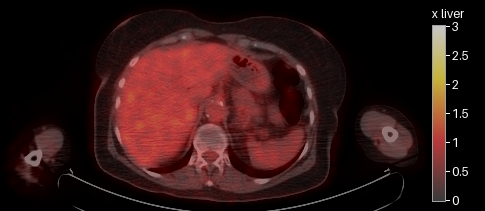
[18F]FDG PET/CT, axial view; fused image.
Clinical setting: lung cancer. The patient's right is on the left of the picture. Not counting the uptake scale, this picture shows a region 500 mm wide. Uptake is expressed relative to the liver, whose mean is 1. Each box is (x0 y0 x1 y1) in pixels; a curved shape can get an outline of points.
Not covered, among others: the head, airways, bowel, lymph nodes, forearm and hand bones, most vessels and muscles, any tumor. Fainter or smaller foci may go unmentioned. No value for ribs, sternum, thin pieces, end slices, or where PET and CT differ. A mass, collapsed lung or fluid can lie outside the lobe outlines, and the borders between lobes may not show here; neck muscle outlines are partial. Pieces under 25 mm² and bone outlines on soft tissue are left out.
Lower chest and upper abdomen.
[{"structure": "liver", "location": "(119 44 243 167)", "uptake": "here 1.0 times the whole liver's mean"}, {"structure": "lower lobe of the left lung", "location": "outline 229,149 234,157 247,167 262,172 283,167 294,159 275,175 258,177 235,167 230,160"}, {"structure": "lower lobe of the right lung", "location": "(153 150 191 172)"}, {"structure": "pancreas", "location": "(235 90 256 112)"}, {"structure": "spleen", "location": "(247 129 302 168)", "uptake": "about 0.7 x liver"}, {"structure": "stomach with its contents", "location": "(230 55 270 93) and (237 108 261 125)", "uptake": "about 0.6 x liver"}, {"structure": "aorta", "location": "(205 100 225 121)", "uptake": "about 0.8 x liver"}, {"structure": "left paraspinal muscles", "location": "(214 171 252 191)", "uptake": "about 0.4 x liver"}, {"structure": "right paraspinal muscles", "location": "(167 169 205 187)", "uptake": "about 0.4 x liver"}, {"structure": "left humerus", "location": "(382 127 397 141)"}, {"structure": "right humerus", "location": "(26 150 41 165)"}, {"structure": "vertebrae (parts of two levels)", "location": "(199 124 219 130) and (194 133 226 173)"}, {"structure": "right ribs", "location": "(129 57 137 66) and (119 78 123 87) and (116 97 119 107) and (115 127 120 142) and (189 153 195 163) and (143 169 160 177)"}, {"structure": "left ribs", "location": "(297 65 304 75) and (307 88 311 98) and (310 111 313 123) and (299 143 307 158) and (224 154 229 164) and (254 178 269 183)"}]